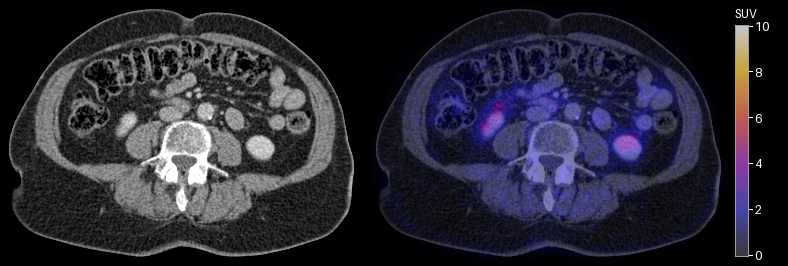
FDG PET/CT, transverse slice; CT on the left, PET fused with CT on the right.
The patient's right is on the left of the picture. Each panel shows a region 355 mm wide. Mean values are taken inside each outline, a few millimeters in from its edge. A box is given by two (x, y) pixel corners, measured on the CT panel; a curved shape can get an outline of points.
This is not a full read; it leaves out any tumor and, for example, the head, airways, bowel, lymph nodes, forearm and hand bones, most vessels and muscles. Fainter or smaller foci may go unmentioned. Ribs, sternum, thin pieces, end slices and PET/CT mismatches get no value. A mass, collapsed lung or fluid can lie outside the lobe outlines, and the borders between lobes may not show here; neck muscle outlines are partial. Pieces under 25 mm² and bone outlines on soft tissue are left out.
Abdominal level.
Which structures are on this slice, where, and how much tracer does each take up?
[{"structure": "left kidney", "location": "(246, 136)-(273, 160)", "uptake": "SUVmean about 3.2"}, {"structure": "right kidney", "location": "(117, 113)-(136, 135)"}, {"structure": "aorta", "location": "(197, 102)-(213, 118)", "uptake": "SUVmean about 1.4"}, {"structure": "inferior vena cava", "location": "(159, 107)-(182, 121)", "uptake": "SUVmean about 1.5"}, {"structure": "left deep back muscles", "location": "(189, 181)-(247, 221)", "uptake": "SUVmean about 1.1"}, {"structure": "right deep back muscles", "location": "(115, 171)-(173, 218)", "uptake": "SUVmean about 1.0"}, {"structure": "left psoas", "location": "(214, 130)-(241, 164)", "uptake": "SUVmean about 1.1"}, {"structure": "right psoas", "location": "(125, 121)-(159, 157)", "uptake": "SUVmean about 0.9"}, {"structure": "vertebrae (parts of two levels)", "location": "(142, 121)-(227, 181) and (166, 170)-(176, 180) and (189, 171)-(199, 183) and (177, 190)-(187, 209)", "uptake": "SUVmean about 1.1"}]